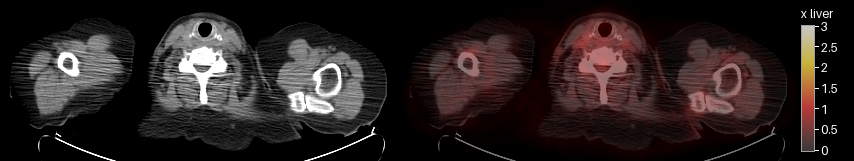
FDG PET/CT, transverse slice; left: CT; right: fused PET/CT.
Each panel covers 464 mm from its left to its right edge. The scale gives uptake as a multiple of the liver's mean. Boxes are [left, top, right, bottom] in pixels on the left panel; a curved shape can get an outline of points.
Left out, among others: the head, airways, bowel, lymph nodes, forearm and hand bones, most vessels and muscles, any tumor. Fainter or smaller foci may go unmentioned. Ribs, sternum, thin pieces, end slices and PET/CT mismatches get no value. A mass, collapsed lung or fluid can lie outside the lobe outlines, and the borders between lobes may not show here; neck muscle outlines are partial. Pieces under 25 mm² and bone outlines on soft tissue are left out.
The slice passes through the lower neck.
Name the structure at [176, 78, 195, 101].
Right deep back muscles (part), mean uptake 0.3 times the liver's.
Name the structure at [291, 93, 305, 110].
Left clavicle.
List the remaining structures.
Right humerus: [58, 52, 77, 75]; mean uptake 0.3 times the liver's
Left humerus: [314, 63, 340, 97]; mean uptake 0.3 times the liver's
Left scapula: [304, 91, 332, 112]; mean uptake 0.4 times the liver's
Cervical vertebrae (parts of two levels): [180, 47, 222, 71] and [216, 61, 226, 70] and [195, 72, 206, 103]; mean uptake 0.6 times the liver's
Right thyroid lobe: [184, 36, 190, 44]
Left deep back muscles (part): [209, 82, 225, 103]; mean uptake 0.3 times the liver's